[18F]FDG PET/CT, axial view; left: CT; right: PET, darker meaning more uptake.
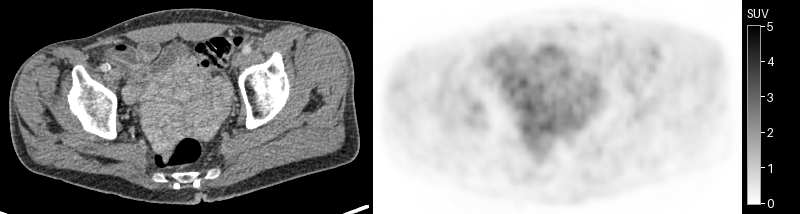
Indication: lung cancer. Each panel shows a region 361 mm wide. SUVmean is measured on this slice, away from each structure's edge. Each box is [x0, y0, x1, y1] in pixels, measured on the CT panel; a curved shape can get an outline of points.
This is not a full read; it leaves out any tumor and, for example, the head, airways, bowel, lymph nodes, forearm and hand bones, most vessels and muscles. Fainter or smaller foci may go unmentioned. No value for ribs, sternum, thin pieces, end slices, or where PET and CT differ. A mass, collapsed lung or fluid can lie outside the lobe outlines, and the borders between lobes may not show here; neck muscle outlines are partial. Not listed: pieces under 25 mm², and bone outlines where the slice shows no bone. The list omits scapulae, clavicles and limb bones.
Pelvis.
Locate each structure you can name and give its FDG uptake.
Outlined structures:
- Left iliac artery: [242, 44, 251, 54]
- Right iliac artery: [99, 62, 109, 70]
- Left iliac vein: [232, 51, 246, 66]
- Right iliac vein: [109, 68, 120, 80]
- Left gluteus maximus: outline 335,116 340,124 341,137 334,149 275,164 243,180 225,180 225,170 236,159; mean SUV 0.4
- Right gluteus maximus: outline 33,142 57,145 96,164 129,162 141,168 152,183 139,184 120,175 42,163 32,155 30,147; mean SUV 0.4
- Left gluteus medius: [292, 45, 343, 124]; mean SUV 0.6
- Right gluteus medius: [15, 71, 57, 141]; mean SUV 0.7
- Left gluteus minimus: [278, 51, 312, 121]; mean SUV 0.7
- Right gluteus minimus: outline 48,68 54,70 55,94 86,128 86,135 62,126 48,109 41,92 41,79; mean SUV 0.7
- Left iliopsoas muscle: [247, 30, 294, 63]; mean SUV 0.8
- Right iliopsoas muscle: outline 73,51 81,53 96,70 108,75 111,78 111,86 102,86 93,80 83,67 67,60 65,58; mean SUV 0.7
- Left pelvic bone: [239, 52, 288, 128]; mean SUV 0.8
- Right pelvic bone: [68, 66, 115, 139]; mean SUV 1.0
- Sacrum: [171, 172, 201, 188] and [205, 169, 219, 178] and [153, 173, 167, 182]